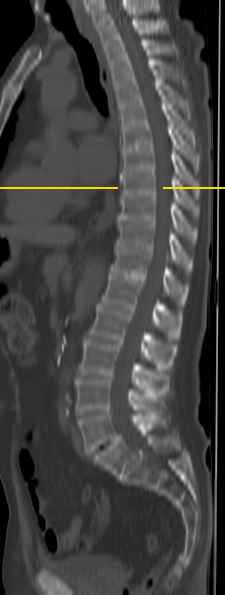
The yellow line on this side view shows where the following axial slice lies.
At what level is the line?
Level: T9.
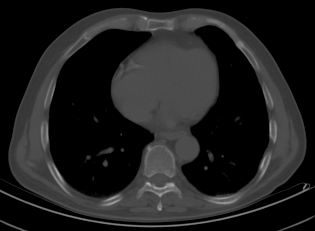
Transverse CT slice, bone window.
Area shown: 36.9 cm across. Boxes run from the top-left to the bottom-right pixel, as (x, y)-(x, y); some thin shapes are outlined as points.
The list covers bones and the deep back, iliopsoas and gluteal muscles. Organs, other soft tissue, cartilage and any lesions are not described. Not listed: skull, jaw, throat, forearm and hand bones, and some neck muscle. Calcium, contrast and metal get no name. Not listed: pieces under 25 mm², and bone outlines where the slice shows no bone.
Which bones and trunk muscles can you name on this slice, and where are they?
Part of T8 at (157, 203)-(161, 209). The T9 vertebra is at (144, 145)-(174, 177) and (136, 182)-(181, 197). Left 5th rib: (237, 42)-(259, 70). Left 6th rib at (263, 87)-(272, 107). The left 7th rib is at (269, 121)-(276, 142). Left 8th rib at (258, 154)-(270, 180). Left 9th rib: (205, 194)-(239, 203). Right 5th rib at (64, 34)-(88, 56). Right 6th rib: (44, 79)-(55, 107). Right 7th rib at (41, 123)-(47, 149). Right 8th rib: (48, 164)-(70, 195). Right 9th rib at (103, 194)-(122, 205). Sternum: (144, 19)-(174, 30). Left deep back muscles at (164, 195)-(197, 209). The right deep back muscles are at (124, 194)-(155, 208).